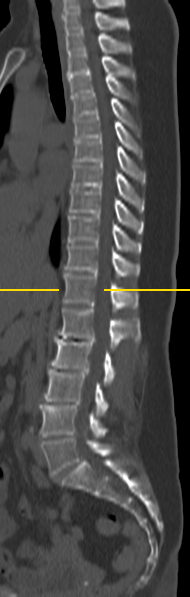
The yellow line on this side view shows where the following axial slice lies.
Level: T12.
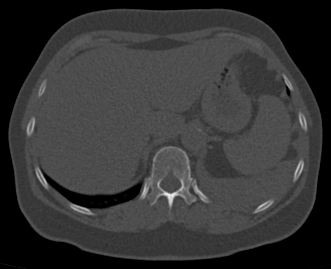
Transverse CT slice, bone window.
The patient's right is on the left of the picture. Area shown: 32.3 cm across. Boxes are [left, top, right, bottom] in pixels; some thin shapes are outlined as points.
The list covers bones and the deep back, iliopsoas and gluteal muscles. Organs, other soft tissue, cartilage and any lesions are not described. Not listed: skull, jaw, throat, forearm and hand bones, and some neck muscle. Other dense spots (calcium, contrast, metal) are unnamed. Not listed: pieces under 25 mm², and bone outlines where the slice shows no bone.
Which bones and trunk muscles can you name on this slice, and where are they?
Structures:
- T12 vertebra: [148, 147, 196, 206]
- Left 8th rib: [283, 74, 293, 90]
- Left 9th rib: [299, 113, 307, 132]
- Left 10th rib: [292, 160, 302, 181]
- Left 11th rib: [252, 200, 273, 213]
- Left 12th rib: [192, 181, 208, 201]
- Right 8th rib: [38, 80, 45, 96]
- Right 9th rib: [26, 117, 34, 136]
- Right 10th rib: [35, 168, 48, 189]
- Right 11th rib: [71, 203, 94, 215]
- Right 12th rib: [141, 179, 150, 198]
- Left deep back muscles: [175, 202, 239, 232]
- Right deep back muscles: [108, 200, 165, 229]